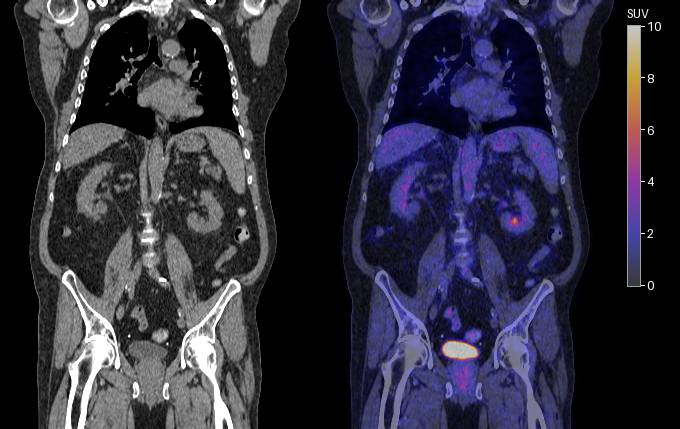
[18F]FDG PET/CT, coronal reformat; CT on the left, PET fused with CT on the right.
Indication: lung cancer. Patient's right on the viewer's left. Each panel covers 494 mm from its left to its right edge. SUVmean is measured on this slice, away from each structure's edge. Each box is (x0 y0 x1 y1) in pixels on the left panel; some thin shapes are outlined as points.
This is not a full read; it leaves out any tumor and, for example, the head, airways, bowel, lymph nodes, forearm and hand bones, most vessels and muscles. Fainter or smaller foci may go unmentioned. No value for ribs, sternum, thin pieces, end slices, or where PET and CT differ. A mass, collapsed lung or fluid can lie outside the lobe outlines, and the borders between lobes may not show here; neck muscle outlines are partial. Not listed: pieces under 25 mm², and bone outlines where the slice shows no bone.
The plane lies in the middle of the trunk.
Anatomy and uptake:
Left adrenal: (175 152 186 164)
Right adrenal: (123 141 129 147)
Bladder: (128 341 166 359); peak above the display maximum of SUV 10
Left kidney: (187 191 223 233); mean SUV 2.4
Right kidney: (76 161 113 218); mean SUV 2.2
Liver: (62 124 124 168); mean SUV 2.1
Lower lobe of the left lung: (170 88 237 132); mean SUV 0.5
Lower lobe of the right lung: (70 75 153 138); mean SUV 0.6
Upper lobe of the left lung: (178 19 230 102); mean SUV 0.7
Upper lobe of the right lung: (89 15 147 76); mean SUV 0.6
Pancreas: (208 169 219 179); mean SUV 1.4
Spleen: outline 197,127 216,127 228,133 237,141 244,170 244,192 239,194 232,188 228,181 226,170 217,160 217,157 211,153 205,135 202,132 187,132; mean SUV 2.0
Stomach with its contents: (175 133 204 151); mean SUV 2.4
Heart muscle: (183 96 200 117); mean SUV 1.7
Left atrium: (144 79 183 113); mean SUV 1.6
Aorta: (148 135 163 201) and (162 41 179 55); mean SUV 2.2
Left iliac artery: (159 277 169 286) and (177 307 183 316)
Right iliac artery: (126 277 132 291)
Left iliac vein: (147 266 158 280)
Left external iliac vein: (176 317 184 327)
Right iliac vein: (129 262 139 284) and (116 303 124 317); mean SUV 1.0
Portal or splenic vein: (201 159 210 166)
Pulmonary artery: (170 60 185 72); mean SUV 1.6
Left gluteus medius: (230 296 243 346); mean SUV 1.0
Right gluteus medius: (54 287 70 357); mean SUV 1.1
Left gluteus minimus: (219 300 233 351); mean SUV 1.1
Right gluteus minimus: (68 294 82 347); mean SUV 1.2
Left iliopsoas muscle: outline 170,234 178,240 185,251 186,258 190,264 191,284 198,302 205,300 225,285 218,301 190,327 186,323 183,309 176,297 175,288 170,278 166,246; mean SUV 1.0
Right iliopsoas muscle: outline 126,230 128,230 131,240 127,276 121,293 113,305 111,317 107,319 85,299 79,289 79,285 82,285 95,296 100,296 103,293 107,262 111,256 112,249; mean SUV 1.1
Left iliac bone and acetabulum: outline 230,279 237,281 239,289 227,300 216,320 214,342 210,344 199,342 189,349 184,358 185,366 181,368 181,347 186,333 198,324 215,303 219,301; mean SUV 1.4
Left ischiopubic ramus: (162 382 168 400)
Right iliac bone and acetabulum: outline 67,270 73,272 78,289 85,301 111,324 118,354 118,368 115,368 112,354 109,353 106,347 85,342 86,326 81,309 71,290 62,282 62,275; mean SUV 1.4
Right ischiopubic ramus: (132 382 138 398)
Left clavicle: (206 0 214 5)
Right clavicle: (96 0 106 6)
Left femur: outline 190,343 207,343 214,348 215,381 219,396 227,408 232,428 216,428 215,426 213,384 194,362 192,366 189,366 186,348; mean SUV 0.8
Right femur: (65 339 113 428); mean SUV 0.7
Left humerus: (243 0 264 14); mean SUV 0.6
Right humerus: (47 0 77 23); mean SUV 0.6
Right scapula: (87 0 94 8) and (67 21 73 25)
Vertebrae (parts of four levels): (154 0 172 5) and (150 2 168 16) and (142 214 153 231) and (142 238 155 256)
Right ribs: (120 4 149 16) and (100 24 108 31) and (91 39 95 48) and (83 56 88 65) and (81 69 85 78) and (79 84 82 93) and (75 97 80 108) and (70 112 75 123) and (62 135 67 143) and (56 161 59 169) and (49 193 52 199)
Left ribs: (191 9 202 18) and (212 28 219 33) and (224 45 228 51) and (228 62 232 70) and (231 77 235 85) and (233 90 237 98) and (232 105 237 115) and (238 126 242 136) and (244 148 248 156) and (248 176 251 183)
On PET there is increased uptake at (196 217 204 226), in or next to the left kidney (SUV up to 7.6 here).